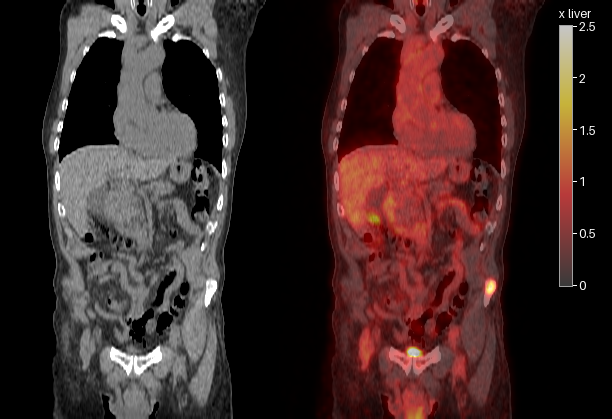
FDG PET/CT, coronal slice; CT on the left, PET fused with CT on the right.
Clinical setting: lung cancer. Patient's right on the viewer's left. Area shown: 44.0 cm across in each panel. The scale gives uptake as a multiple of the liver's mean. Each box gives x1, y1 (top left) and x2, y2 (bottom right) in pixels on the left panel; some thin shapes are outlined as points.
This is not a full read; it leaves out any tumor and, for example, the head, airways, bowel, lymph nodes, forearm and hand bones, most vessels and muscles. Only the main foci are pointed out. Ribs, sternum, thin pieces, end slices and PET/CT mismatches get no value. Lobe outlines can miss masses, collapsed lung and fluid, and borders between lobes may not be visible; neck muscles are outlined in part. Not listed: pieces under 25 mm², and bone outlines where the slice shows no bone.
The plane lies in the middle of the trunk.
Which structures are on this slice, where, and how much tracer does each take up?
| Structure | Location | Uptake |
|---|---|---|
| urinary bladder | x1=127 y1=347 x2=140 y2=355 | - |
| gallbladder | x1=86 y1=188 x2=104 y2=215 | mean uptake 0.6 times the liver's |
| liver | outline 108,144 112,144 113,147 121,147 122,150 127,150 133,156 139,156 140,159 171,159 171,162 161,174 158,174 157,177 151,177 150,180 141,180 140,177 113,177 112,174 109,174 108,180 102,184 102,187 94,187 87,194 87,199 85,200 87,203 87,230 84,237 79,237 75,228 72,227 72,222 69,221 63,202 60,177 61,159 64,159 69,153 74,153 75,150 81,150 82,147 107,147 | mean uptake on this slice 1.0 times the whole liver's mean |
| right lower lobe | x1=59 y1=128 x2=117 y2=158 | mean uptake 0.4 times the liver's |
| right middle lobe | x1=62 y1=91 x2=115 y2=137 | mean uptake 0.2 times the liver's |
| left upper lobe | x1=162 y1=41 x2=221 y2=158 | mean uptake 0.2 times the liver's |
| right upper lobe | x1=72 y1=38 x2=122 y2=90 | mean uptake 0.2 times the liver's |
| pancreas | x1=106 y1=188 x2=135 y2=218 and x1=148 y1=181 x2=174 y2=199 | mean uptake 0.7 times the liver's |
| stomach | x1=170 y1=159 x2=191 y2=183 | mean uptake 0.7 times the liver's |
| left thyroid lobe | x1=142 y1=13 x2=155 y2=21 | - |
| right thyroid lobe | x1=132 y1=16 x2=141 y2=21 | - |
| myocardium | outline 170,109 175,109 176,113 186,113 191,121 194,122 196,146 189,155 164,155 163,152 158,152 152,143 148,128 153,128 156,137 165,150 175,150 176,153 180,153 181,150 187,150 190,146 192,140 191,131 183,118 176,118 175,115 170,115 169,118 160,118 159,113 169,113 | mean uptake 0.6 times the liver's |
| right atrium | x1=112 y1=103 x2=139 y2=149 | mean uptake 0.8 times the liver's |
| left ventricle | x1=150 y1=116 x2=191 y2=152 | mean uptake 0.7 times the liver's |
| right ventricle | x1=133 y1=128 x2=157 y2=155 | mean uptake 0.7 times the liver's |
| aorta | x1=120 y1=47 x2=164 y2=121 and x1=133 y1=222 x2=138 y2=227 | mean uptake 0.8 times the liver's |
| left external iliac or femoral artery | x1=172 y1=325 x2=179 y2=337 | - |
| left femoral artery | x1=180 y1=356 x2=184 y2=368 | - |
| right femoral artery | x1=80 y1=331 x2=88 y2=359 | - |
| left external iliac or femoral vein | x1=169 y1=331 x2=180 y2=368 | - |
| right femoral vein | x1=88 y1=341 x2=93 y2=355 | - |
| pulmonary artery | x1=144 y1=75 x2=160 y2=99 | mean uptake 0.8 times the liver's |
| left iliopsoas | x1=181 y1=294 x2=206 y2=362 | mean uptake 0.3 times the liver's |
| left pubic bone | x1=134 y1=347 x2=161 y2=374 | mean uptake 0.7 times the liver's |
| left ilium | x1=205 y1=278 x2=216 y2=305 | - |
| right pubic bone | x1=110 y1=347 x2=131 y2=374 | mean uptake 0.8 times the liver's |
| left clavicle | x1=151 y1=16 x2=173 y2=40 | - |
| right clavicle | x1=111 y1=16 x2=126 y2=33 | - |
| right ribs | x1=99 y1=31 x2=113 y2=37 and x1=83 y1=47 x2=87 y2=55 and x1=71 y1=72 x2=75 y2=80 and x1=62 y1=100 x2=66 y2=108 and x1=58 y1=122 x2=62 y2=130 and x1=55 y1=138 x2=58 y2=149 and x1=56 y1=172 x2=59 y2=190 and x1=59 y1=203 x2=64 y2=215 | - |
| left ribs | x1=173 y1=34 x2=190 y2=43 and x1=203 y1=50 x2=207 y2=55 and x1=216 y1=69 x2=221 y2=80 and x1=219 y1=94 x2=224 y2=105 and x1=222 y1=116 x2=226 y2=127 and x1=222 y1=134 x2=227 y2=146 and x1=222 y1=159 x2=226 y2=177 and x1=218 y1=197 x2=222 y2=208 and x1=211 y1=222 x2=215 y2=227 | - |
There is a focus of increased uptake in the left ilium (peak uptake 2.1 times the liver's mean), at x1=209 y1=285 x2=212 y2=290.